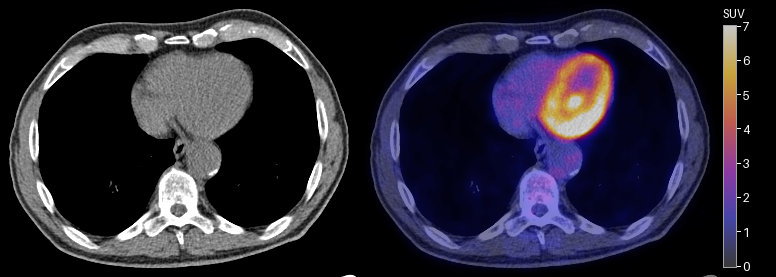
18F-FDG PET/CT, transverse slice; left: CT; right: fused PET/CT.
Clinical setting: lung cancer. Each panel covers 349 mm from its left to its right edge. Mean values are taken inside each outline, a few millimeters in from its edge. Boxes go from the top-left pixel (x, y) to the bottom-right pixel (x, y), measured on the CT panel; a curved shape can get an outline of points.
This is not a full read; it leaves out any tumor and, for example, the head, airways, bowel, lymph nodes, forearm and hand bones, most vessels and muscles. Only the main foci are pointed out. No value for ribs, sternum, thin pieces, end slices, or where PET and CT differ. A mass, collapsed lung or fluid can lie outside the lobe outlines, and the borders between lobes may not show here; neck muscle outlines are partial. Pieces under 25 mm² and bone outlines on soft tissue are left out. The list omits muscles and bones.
Thoracic level.
Lower lobe of the left lung, (207, 66) to (318, 225), mean SUV 0.4. Lower lobe of the right lung (39, 96) to (173, 235): mean SUV 0.4. The middle lobe of the right lung is at (43, 54) to (146, 102), mean SUV 0.3. The upper lobe of the left lung is at outline (248, 39) (269, 43) (298, 67) (279, 73) (254, 95) (256, 76) (250, 60) (219, 45), mean SUV 0.2. Heart muscle outline (228, 53) (244, 57) (252, 66) (255, 76) (252, 101) (244, 118) (229, 132) (218, 136) (199, 135) (180, 118) (180, 103) (197, 74) (220, 54): mean SUV 5.9. The right atrium is at (128, 83) to (175, 135), mean SUV 1.8. Left ventricle (188, 60) to (247, 127): mean SUV 4.9. Right ventricle, (148, 54) to (218, 108), mean SUV 2.0. The aorta is at (185, 142) to (221, 178), mean SUV 1.6. The IVC is at (154, 128) to (167, 136).